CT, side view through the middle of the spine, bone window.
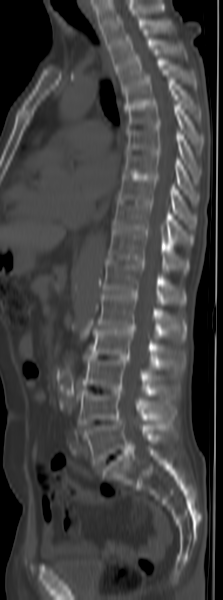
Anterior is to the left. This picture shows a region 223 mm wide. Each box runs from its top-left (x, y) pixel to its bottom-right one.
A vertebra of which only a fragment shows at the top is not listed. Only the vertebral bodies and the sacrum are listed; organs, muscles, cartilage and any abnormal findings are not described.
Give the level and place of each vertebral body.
T1: (97, 5) to (119, 24). T2 at (103, 25) to (126, 44). The T3 vertebra is at (110, 45) to (134, 65). T4: (119, 64) to (147, 86). The T5 vertebra is at (126, 85) to (154, 104). The T6 vertebra is at (129, 110) to (160, 126). T7 at (128, 130) to (160, 149). T8 at (126, 155) to (157, 179). T9 at (120, 179) to (155, 201). The T10 vertebra is at (115, 204) to (150, 229). T11: (110, 235) to (145, 259). T12 at (103, 265) to (141, 291). L1: (100, 300) to (135, 326). L2 at (93, 330) to (132, 359). The L3 vertebra is at (86, 360) to (125, 389). L4: (79, 393) to (119, 424). L5: (86, 425) to (126, 459). Sacrum and coccyx: (102, 445) to (201, 584).